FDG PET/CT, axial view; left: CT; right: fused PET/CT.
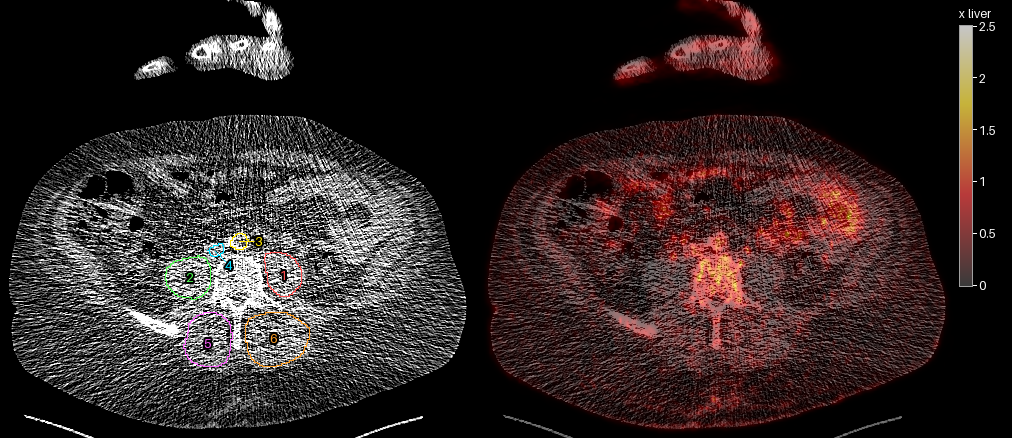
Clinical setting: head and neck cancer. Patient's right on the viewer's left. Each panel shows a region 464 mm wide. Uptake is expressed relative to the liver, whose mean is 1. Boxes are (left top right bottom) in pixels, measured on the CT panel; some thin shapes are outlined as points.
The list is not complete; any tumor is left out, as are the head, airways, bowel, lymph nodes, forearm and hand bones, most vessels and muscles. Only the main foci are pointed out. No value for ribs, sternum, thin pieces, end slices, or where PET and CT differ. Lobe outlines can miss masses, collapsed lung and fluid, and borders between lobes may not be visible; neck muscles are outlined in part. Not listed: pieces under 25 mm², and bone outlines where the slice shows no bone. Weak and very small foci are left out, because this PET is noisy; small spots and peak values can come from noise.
Lower abdomen, at the iliac crests.
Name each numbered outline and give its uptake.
1: left psoas, mean uptake 0.2 times the liver's
2: right psoas, mean uptake 0.1 times the liver's
3: aorta
4: inferior vena cava
5: right deep back muscles, mean uptake 0.3 times the liver's
6: left deep back muscles, mean uptake 0.3 times the liver's
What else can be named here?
Right ilium: outline 126,308 163,323 176,325 177,336 169,336 147,327; mean uptake 0.5 times the liver's
Vertebra: outline 236,255 248,257 258,264 262,291 281,306 259,307 249,303 239,321 237,348 233,345 232,308 228,304 222,306 218,300 208,302 213,295 218,265 227,257; mean uptake 1.1 times the liver's